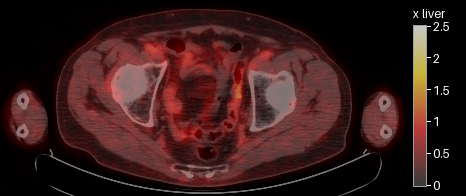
[18F]FDG PET/CT, transverse slice; fused image.
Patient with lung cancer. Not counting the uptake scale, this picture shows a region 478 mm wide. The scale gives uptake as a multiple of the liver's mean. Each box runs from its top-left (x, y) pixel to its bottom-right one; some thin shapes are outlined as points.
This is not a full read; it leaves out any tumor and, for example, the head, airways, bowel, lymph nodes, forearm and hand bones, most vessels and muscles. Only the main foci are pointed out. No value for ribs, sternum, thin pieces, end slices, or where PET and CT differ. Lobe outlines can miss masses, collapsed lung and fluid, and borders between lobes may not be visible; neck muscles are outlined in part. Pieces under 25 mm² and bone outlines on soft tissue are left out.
Pelvis.
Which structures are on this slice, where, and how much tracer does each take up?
Anatomy and uptake:
Left external iliac or femoral artery: (260, 51) to (270, 60)
Right external iliac or femoral artery: (145, 45) to (153, 53)
Left external iliac or femoral vein: (249, 57) to (261, 69)
Right external iliac or femoral vein: (151, 50) to (162, 60)
Left gluteus maximus: outline (330, 121) (321, 136) (305, 149) (280, 155) (243, 172) (234, 170) (234, 165) (241, 158) (271, 139) (303, 127); mean uptake 0.3 times the liver's
Right gluteus maximus: outline (81, 118) (100, 120) (124, 131) (160, 156) (169, 170) (160, 171) (114, 152) (83, 126); mean uptake 0.4 times the liver's
Left gluteus medius: (296, 72) to (336, 126); mean uptake 0.4 times the liver's
Right gluteus medius: (68, 66) to (102, 119); mean uptake 0.4 times the liver's
Left gluteus minimus: outline (307, 72) (314, 74) (314, 87) (305, 109) (297, 117) (279, 125) (293, 109); mean uptake 0.3 times the liver's
Right gluteus minimus: outline (97, 66) (123, 114) (108, 108) (96, 94) (92, 77); mean uptake 0.4 times the liver's
Left iliopsoas: (259, 51) to (303, 72); mean uptake 0.3 times the liver's
Right iliopsoas: (111, 42) to (149, 64); mean uptake 0.4 times the liver's
Left ilium and acetabulum: (248, 70) to (295, 130); mean uptake 0.1 times the liver's
Right ilium and acetabulum: (112, 62) to (166, 126); mean uptake 0.3 times the liver's
Sacrum: (171, 164) to (227, 177)